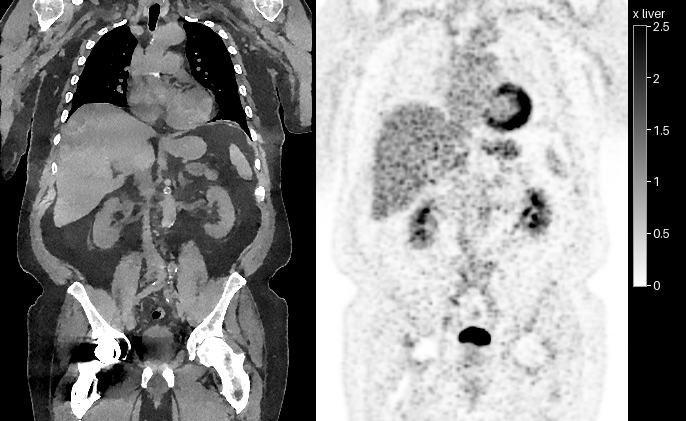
[18F]FDG PET/CT, coronal slice; left: CT; right: PET, darker meaning more uptake.
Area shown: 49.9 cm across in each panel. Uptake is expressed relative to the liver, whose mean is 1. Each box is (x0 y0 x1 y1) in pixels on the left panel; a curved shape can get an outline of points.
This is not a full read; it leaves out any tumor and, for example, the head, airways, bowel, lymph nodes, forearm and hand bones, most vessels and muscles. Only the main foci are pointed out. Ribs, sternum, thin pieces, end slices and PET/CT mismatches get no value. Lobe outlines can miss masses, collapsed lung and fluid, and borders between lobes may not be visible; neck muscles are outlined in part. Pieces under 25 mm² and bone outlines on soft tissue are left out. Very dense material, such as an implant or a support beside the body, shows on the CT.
The plane lies in the middle of the trunk.
Outlined structures:
Left adrenal gland: (178 171 189 186)
Urinary bladder: (144 327 172 353); peak above 2.5 times the liver's mean, the top of the scale
Left kidney: (205 185 234 236); mean uptake 1.5 times the liver's
Right kidney: (93 196 131 248); mean uptake 1.5 times the liver's
Liver: (53 102 154 225); here 1.0 times the whole liver's mean
Left lower lobe: (212 102 249 135); mean uptake 0.1 times the liver's
Right lower lobe: outline 77,92 91,95 108,95 123,105 106,100 82,101 67,115 72,105 73,95
Right middle lobe: (75 79 126 104); mean uptake 0.3 times the liver's
Left upper lobe: (183 21 239 105); mean uptake 0.2 times the liver's
Right upper lobe: (77 25 134 84); mean uptake 0.2 times the liver's
Pancreas: (190 165 217 180); mean uptake 0.4 times the liver's
Spleen: (229 144 251 176); mean uptake 0.7 times the liver's
Stomach: (165 135 206 159); mean uptake 1.2 times the liver's
Left thyroid lobe: (160 0 168 16)
Right thyroid lobe: (140 0 148 15)
Myocardium: outline 195,86 206,90 211,97 212,108 210,114 203,123 193,128 174,128 165,119 167,111 170,119 177,124 189,124 202,115 205,108 204,97 199,93 190,93 188,91; above 2.5 times the liver's mean, the top of the scale
Left atrium: (165 89 182 108)
Right atrium: (129 86 160 121); mean uptake 0.9 times the liver's
Left ventricle: (168 92 204 123); mean uptake 1.1 times the liver's
Aorta: (144 25 184 84) and (161 191 174 226); mean uptake 0.8 times the liver's
Left iliac artery: (168 262 177 296); mean uptake 0.9 times the liver's
Right iliac artery: outline 155,281 160,282 160,288 150,291 143,296 138,303 133,304 135,296; mean uptake 0.9 times the liver's
Left common iliac vein: (157 266 165 281)
Left iliac vein: (176 304 182 320)
Right common iliac vein: (144 266 156 283)
Right iliac vein: (127 315 135 329)
Inferior vena cava: (135 166 159 261) and (149 125 151 128); mean uptake 0.6 times the liver's
Portal and splenic vein: (185 162 199 169) and (117 165 125 171)
Pulmonary artery: (159 52 179 73); mean uptake 0.9 times the liver's
Left gluteus medius: (238 289 259 344); mean uptake 0.3 times the liver's
Right gluteus medius: (58 306 70 339); mean uptake 0.3 times the liver's
Left gluteus minimus: (224 299 243 345); mean uptake 0.3 times the liver's
Right gluteus minimus: (71 299 86 339); mean uptake 0.2 times the liver's
Left iliopsoas: (177 244 227 323); mean uptake 0.2 times the liver's
Right iliopsoas: (85 252 140 329); mean uptake 0.3 times the liver's
Left ilium and acetabulum: outline 233,271 243,277 245,284 235,291 229,299 220,325 221,340 205,340 196,346 193,359 188,359 186,345 190,334 218,303; mean uptake 0.5 times the liver's
Left pubic bone: (162 366 173 386); mean uptake 0.3 times the liver's
Right hip bone: outline 74,281 78,281 82,285 87,298 101,318 113,330 117,330 128,340 128,350 121,352 120,358 116,363 112,363 110,360 110,357 112,360 115,359 114,351 112,355 109,351 97,348 97,344 94,341 96,339 92,336 92,326 82,304 68,291 68,287 and (122 356 125 359); mean uptake 0.3 times the liver's
Right pubic bone: (141 367 151 388); mean uptake 0.5 times the liver's
Left femur: (197 337 249 413); mean uptake 0.3 times the liver's
Right femur: (70 341 113 420); mean uptake 0.2 times the liver's
Left humerus: (253 0 282 20); mean uptake 0.2 times the liver's
Right humerus: (32 0 64 30); mean uptake 0.2 times the liver's
Right scapula: (72 0 81 3)
Right ribs: (113 20 126 25) and (98 29 106 34) and (86 40 93 48) and (77 56 84 64) and (71 75 76 84) and (65 92 71 101) and (61 110 67 121) and (53 135 59 144) and (51 162 56 171)
Left ribs: (185 16 196 20) and (204 21 213 25) and (218 30 226 38) and (228 46 235 53) and (235 64 240 73) and (239 86 245 94) and (244 106 251 116) and (250 129 256 139) and (256 159 259 168) and (258 187 263 190)
Increased uptake in or close to the urinary bladder lies at (143 326 173 345); peak above 2.5 times the liver's mean, the top of the scale. On PET there is increased uptake at (207 209 213 215), (213 214 223 226) and (214 194 226 208), in or next to the left kidney (brightest of these: peak above 2.5 times the liver's mean, the top of the scale). Increased uptake in or close to the right kidney lies at (99 230 107 234) and (101 209 112 223); brightest of these: peak above 2.5 times the liver's mean, the top of the scale.